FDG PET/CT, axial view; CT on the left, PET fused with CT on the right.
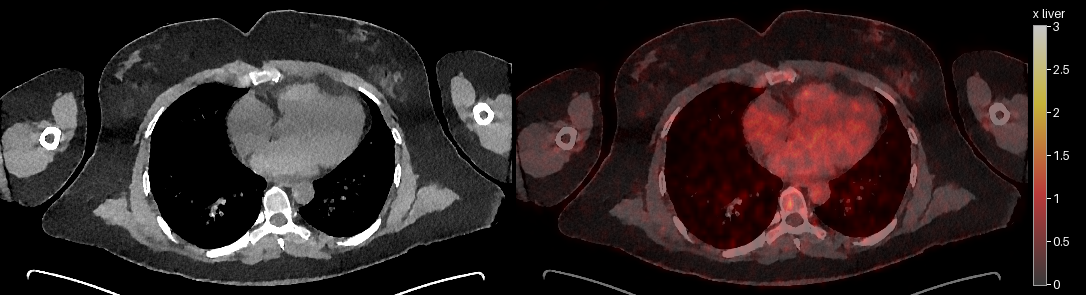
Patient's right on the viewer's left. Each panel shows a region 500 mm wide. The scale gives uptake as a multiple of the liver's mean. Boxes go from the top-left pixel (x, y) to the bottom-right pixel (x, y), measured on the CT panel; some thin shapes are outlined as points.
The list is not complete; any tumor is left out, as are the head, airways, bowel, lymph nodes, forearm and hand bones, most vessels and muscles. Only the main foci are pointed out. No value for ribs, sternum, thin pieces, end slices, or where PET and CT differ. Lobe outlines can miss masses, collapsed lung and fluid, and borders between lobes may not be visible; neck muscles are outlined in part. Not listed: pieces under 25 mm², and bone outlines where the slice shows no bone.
The slice passes through the chest.
| Structure | Location | Uptake |
|---|---|---|
| lower lobe of the left lung | (299, 162) to (395, 236) | - |
| lower lobe of the right lung | (149, 142) to (266, 248) | - |
| middle lobe of the right lung | (150, 83) to (244, 159) | - |
| upper lobe of the left lung | (341, 97) to (393, 165) | about 0.2 x liver |
| heart muscle | outline (331, 97) (351, 97) (359, 101) (364, 109) (364, 128) (356, 147) (345, 159) (333, 167) (318, 168) (315, 164) (333, 157) (345, 147) (357, 122) (355, 109) (350, 103) (332, 103) (303, 127) (289, 127) (289, 123) (314, 104) | about 0.7 x liver |
| left atrium | (252, 144) to (314, 174) | about 0.8 x liver |
| right atrium | (229, 98) to (271, 153) | about 0.9 x liver |
| left ventricle | (283, 103) to (356, 163) | about 0.9 x liver |
| right ventricle | (266, 83) to (331, 125) | about 0.8 x liver |
| aorta | (292, 180) to (314, 204) | about 0.9 x liver |
| left paraspinal muscles | (284, 234) to (317, 253) | about 0.2 x liver |
| right paraspinal muscles | (244, 235) to (277, 256) | about 0.3 x liver |
| left humerus | (474, 103) to (495, 124) | about 0.2 x liver |
| right humerus | (38, 127) to (59, 149) | about 0.2 x liver |
| sternum | (249, 69) to (278, 84) | - |
| vertebrae (parts of two levels) | (264, 188) to (291, 219) and (249, 223) to (307, 242) and (279, 240) to (283, 248) | about 0.8 x liver |
| right ribs | (146, 108) to (162, 137) and (143, 172) to (150, 196) and (257, 213) to (263, 223) and (158, 217) to (176, 242) and outline (255, 228) (247, 244) (242, 247) (230, 253) (208, 256) (208, 252) (212, 249) (228, 246) | - |
| left ribs | (360, 88) to (379, 103) and (392, 129) to (400, 142) and (394, 164) to (400, 187) and (338, 220) to (379, 245) | - |